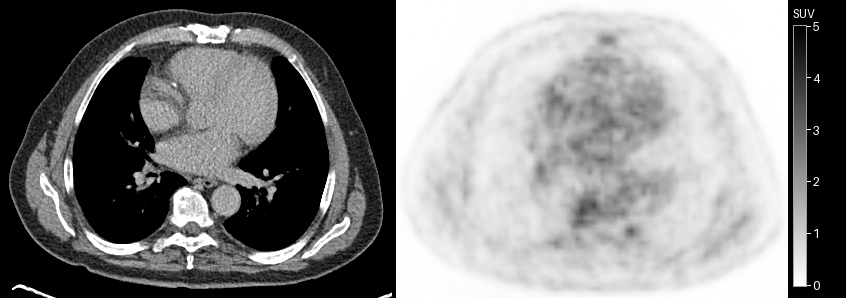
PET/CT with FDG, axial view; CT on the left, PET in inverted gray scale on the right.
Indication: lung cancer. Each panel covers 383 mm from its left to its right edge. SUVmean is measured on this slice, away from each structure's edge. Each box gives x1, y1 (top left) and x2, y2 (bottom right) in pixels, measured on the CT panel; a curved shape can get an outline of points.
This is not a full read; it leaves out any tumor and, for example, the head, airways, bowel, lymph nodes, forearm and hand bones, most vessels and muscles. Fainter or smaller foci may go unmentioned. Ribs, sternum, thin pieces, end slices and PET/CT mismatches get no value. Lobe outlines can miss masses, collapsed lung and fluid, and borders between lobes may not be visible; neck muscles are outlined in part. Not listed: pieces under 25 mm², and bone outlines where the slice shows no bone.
Thoracic level.
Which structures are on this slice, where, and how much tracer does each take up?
Anatomy and uptake:
Left lower lobe: x1=224 y1=130 x2=328 y2=249; SUVmean about 0.8
Right lower lobe: x1=74 y1=153 x2=185 y2=243; SUVmean about 0.7
Right middle lobe: x1=74 y1=58 x2=153 y2=166; SUVmean about 0.6
Left upper lobe: outline 275,58 285,58 307,85 322,129 303,135 273,160 259,166 241,163 277,127 280,93 272,69; SUVmean about 0.6
Myocardium: outline 246,58 257,58 268,64 279,93 273,126 253,143 247,143 240,135 260,121 269,97 266,79 256,67 247,67 240,73 225,101 207,98 224,72; SUVmean about 1.5
Left atrium: x1=164 y1=124 x2=237 y2=174; SUVmean about 2.0
Right atrium: x1=138 y1=79 x2=183 y2=131; SUVmean about 2.0
Left ventricle: x1=207 y1=68 x2=268 y2=135; SUVmean about 2.0
Right ventricle: x1=169 y1=48 x2=245 y2=98; SUVmean about 1.7
Aorta: x1=211 y1=185 x2=240 y2=217 and x1=184 y1=101 x2=206 y2=127; SUVmean about 2.1
Left deep back muscles: x1=197 y1=249 x2=236 y2=268; SUVmean about 0.9
Right deep back muscles: x1=147 y1=247 x2=183 y2=266; SUVmean about 0.9
Left scapula: outline 345,218 349,223 342,233 328,240 313,254 303,257 319,239
Right scapula: outline 41,175 44,175 56,192 59,211 73,233 64,227 54,200 41,187
Sternum: x1=196 y1=27 x2=226 y2=43
Vertebrae (parts of two levels): x1=174 y1=188 x2=208 y2=226 and x1=154 y1=233 x2=219 y2=251 and x1=187 y1=255 x2=193 y2=268; SUVmean about 2.5
Right ribs: outline 120,53 122,55 100,78 86,104 82,117 75,123 78,110 95,78 and x1=64 y1=159 x2=73 y2=192 and outline 86,232 109,244 125,245 137,242 146,248 126,254 114,254 98,248
Left ribs: outline 294,55 319,96 327,119 325,124 308,84 289,61 and x1=320 y1=172 x2=334 y2=214 and x1=249 y1=242 x2=303 y2=263